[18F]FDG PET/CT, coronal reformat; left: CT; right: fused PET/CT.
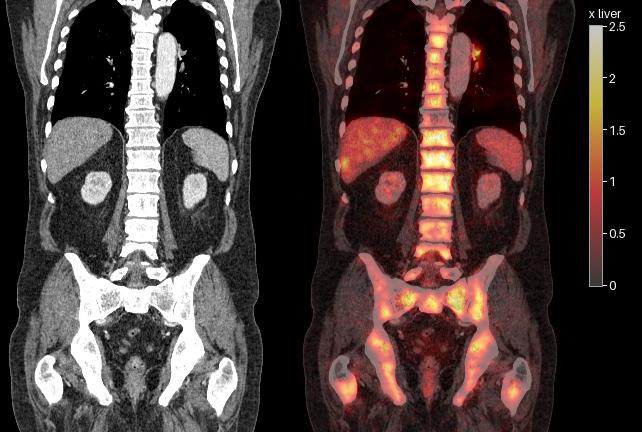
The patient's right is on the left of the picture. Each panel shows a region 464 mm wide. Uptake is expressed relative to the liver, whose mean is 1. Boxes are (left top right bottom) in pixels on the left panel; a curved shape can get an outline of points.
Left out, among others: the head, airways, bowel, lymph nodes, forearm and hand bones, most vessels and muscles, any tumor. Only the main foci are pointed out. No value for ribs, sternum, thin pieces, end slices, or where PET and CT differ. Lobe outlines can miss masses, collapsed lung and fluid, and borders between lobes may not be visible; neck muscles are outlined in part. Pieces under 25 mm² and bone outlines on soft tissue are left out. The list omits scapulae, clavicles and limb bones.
The plane lies in the back part of the trunk.
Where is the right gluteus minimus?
At (57 337 70 352).
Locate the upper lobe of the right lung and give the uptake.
At (68 0 130 50); about 0.1 x liver.
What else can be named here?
Vertebrae (parts of 15 levels): (127 0 140 7) and (151 0 165 8) and (134 16 155 31) and (131 32 152 48) and (131 47 151 63) and (131 64 150 78) and (129 79 152 93) and (127 94 153 108) and (126 109 158 125) and (126 129 158 146) and (127 150 160 168) and (127 171 158 191) and (128 194 158 215) and (125 219 157 241) and (120 242 157 258) and (145 266 167 279) and (110 268 126 280); about 1.5 x liver
Right gluteus maximus: (28 315 37 340); about 0.1 x liver
Aorta: (155 32 175 96); about 0.4 x liver
Left pelvic bone: outline 202,253 203,255 208,255 208,257 201,275 191,290 191,309 193,310 193,329 201,341 203,353 196,358 193,366 179,387 172,393 167,404 162,405 159,404 159,395 170,381 173,347 183,330 183,326 179,322 170,320 173,316 173,308 176,305 176,289 173,284 173,278 187,269 195,255 201,255; about 1.0 x liver
Left psoas muscle: (161 194 174 254); about 0.3 x liver
Right psoas muscle: outline 124,177 125,189 119,216 120,226 117,232 116,248 111,251 104,237 112,220 112,214 117,204 118,193; about 0.2 x liver
Right ribs: (117 0 125 4) and (68 9 78 18) and (132 11 136 21) and (61 26 69 36) and (58 42 64 52) and (54 60 61 68) and (51 76 58 86) and (48 96 53 108) and (46 122 50 136) and (41 159 45 170) and (48 193 52 201)
Spleen: (182 128 227 181); about 0.7 x liver
Right kidney: (81 171 111 203); about 0.7 x liver
Lower lobe of the left lung: (164 25 226 138); about 0.1 x liver
Sacrum: (96 278 175 320); about 1.2 x liver
Upper lobe of the left lung: (164 0 214 41); about 0.1 x liver
Liver: (46 117 111 183); mean uptake on this slice 0.9 times the whole liver's mean
Left gluteus minimus: (202 334 213 352)
Right pelvic bone: outline 65,253 75,253 86,271 97,279 95,303 100,317 88,322 86,327 92,333 99,350 100,380 111,396 108,404 100,404 98,398 88,391 82,368 71,353 71,343 81,327 79,316 81,290; about 0.9 x liver
Lower lobe of the right lung: (51 36 130 133); about 0.1 x liver
Left kidney: (183 173 205 207); about 0.6 x liver
Left ribs: (166 0 175 5) and (202 2 215 13) and (155 12 160 23) and (215 21 222 31) and (217 38 224 48) and (220 56 226 67) and (220 74 226 86) and (223 94 229 106) and (227 122 231 136) and (232 159 236 172) and (225 192 229 204)
Left gluteus medius: (195 264 234 355); about 0.2 x liver
Right gluteus medius: (37 258 76 357); about 0.1 x liver
Focal uptake in the chest, left of the midline, next to the lower lobe of the left lung, at (180 49 185 56): up to 1.8 x liver.